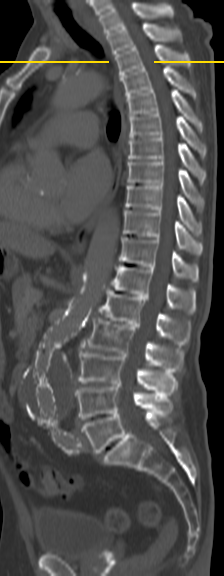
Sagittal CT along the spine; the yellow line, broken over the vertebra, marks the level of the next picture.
The line runs through the body of T3.
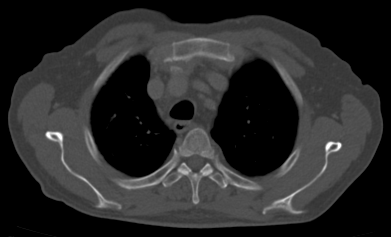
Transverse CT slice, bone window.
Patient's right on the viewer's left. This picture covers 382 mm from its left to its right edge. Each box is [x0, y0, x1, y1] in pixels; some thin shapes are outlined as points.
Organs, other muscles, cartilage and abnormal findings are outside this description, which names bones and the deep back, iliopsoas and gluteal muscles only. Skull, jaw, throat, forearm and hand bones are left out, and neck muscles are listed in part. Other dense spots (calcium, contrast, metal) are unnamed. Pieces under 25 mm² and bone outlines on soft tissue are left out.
Labeled structures:
- T3: [180, 127, 212, 157] and [184, 172, 206, 203]
- Part of T4: [163, 163, 191, 186] and [201, 164, 226, 188]
- Left rib 2: [273, 61, 302, 105]
- Left rib 3: [276, 149, 299, 175]
- Left rib 4: outline 214,156 232,172 235,178 236,175 242,176 260,188 243,188 230,183 214,165 212,161
- Right rib 2: [93, 52, 126, 89]
- Right rib 3: [84, 129, 97, 160]
- Right rib 4: outline 175,150 179,155 178,163 154,185 126,188 116,182 143,178 159,170 172,159
- Sternum: [170, 37, 231, 61]
- Right clavicle: [172, 66, 181, 73]
- Left scapula: outline 328,141 337,141 341,147 328,155 326,167 320,176 293,197 292,206 299,212 283,208 263,212 272,201 292,193 315,177 324,164 325,144
- Right scapula: outline 47,131 62,133 63,158 67,165 105,198 119,203 120,207 97,204 96,194 91,187 63,164 61,149 56,142 46,137
- Left paraspinal muscles: [201, 181, 228, 202]
- Right paraspinal muscles: [160, 180, 189, 202]